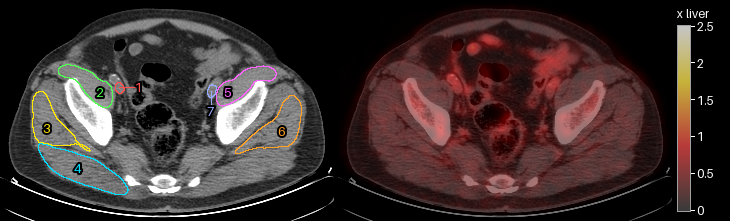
FDG PET/CT, transverse slice; left: CT; right: fused PET/CT.
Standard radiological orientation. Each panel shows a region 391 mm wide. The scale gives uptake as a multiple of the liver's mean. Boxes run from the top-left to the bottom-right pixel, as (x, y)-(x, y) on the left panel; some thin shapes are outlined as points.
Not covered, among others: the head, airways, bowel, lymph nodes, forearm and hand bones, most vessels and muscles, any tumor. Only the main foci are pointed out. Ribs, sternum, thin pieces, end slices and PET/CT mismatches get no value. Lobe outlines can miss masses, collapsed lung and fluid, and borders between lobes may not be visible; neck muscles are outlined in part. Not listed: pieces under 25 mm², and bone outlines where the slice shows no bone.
The slice passes through the pelvis.
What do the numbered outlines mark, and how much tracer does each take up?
1: right external iliac vein
2: right iliopsoas, mean uptake 0.3 times the liver's
3: right gluteus medius, mean uptake 0.3 times the liver's
4: right gluteus maximus, mean uptake 0.3 times the liver's
5: left iliopsoas, mean uptake 0.3 times the liver's
6: left gluteus medius, mean uptake 0.3 times the liver's
7: left external iliac vein
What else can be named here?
Left external iliac artery: (212, 78)-(221, 85)
Right external iliac artery: (109, 74)-(118, 83)
Left gluteus maximus: (198, 147)-(292, 195); mean uptake 0.2 times the liver's
Left gluteus minimus: outline (279, 88) (288, 92) (287, 97) (278, 104) (266, 121) (242, 136) (244, 130) (262, 112) (270, 95); mean uptake 0.3 times the liver's
Right gluteus minimus: outline (51, 82) (59, 87) (66, 105) (84, 127) (88, 137) (74, 130) (58, 112) (47, 89); mean uptake 0.3 times the liver's
Left ilium: (217, 81)-(266, 143); mean uptake 0.5 times the liver's
Right ilium: (64, 78)-(111, 144); mean uptake 0.6 times the liver's
Sacrum: (148, 175)-(179, 192) and (126, 176)-(139, 185) and (189, 178)-(198, 186); mean uptake 0.4 times the liver's